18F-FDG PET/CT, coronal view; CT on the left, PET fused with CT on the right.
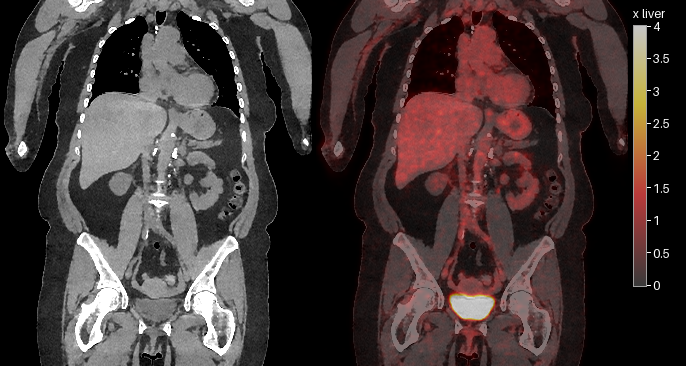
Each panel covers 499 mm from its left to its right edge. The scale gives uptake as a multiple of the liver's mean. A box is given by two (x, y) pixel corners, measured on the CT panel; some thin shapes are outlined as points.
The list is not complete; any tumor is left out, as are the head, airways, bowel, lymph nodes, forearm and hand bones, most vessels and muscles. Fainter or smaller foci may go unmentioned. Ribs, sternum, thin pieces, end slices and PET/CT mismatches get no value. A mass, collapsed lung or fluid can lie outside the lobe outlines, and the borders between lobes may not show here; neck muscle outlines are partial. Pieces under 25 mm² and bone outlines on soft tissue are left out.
The plane lies in the middle of the trunk.
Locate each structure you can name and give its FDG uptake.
Left adrenal gland: (180, 139)-(185, 154). Urinary bladder, (135, 297)-(174, 319), peak above 4 times the liver's mean, the top of the scale. The right kidney is at (109, 172)-(130, 195). Liver (79, 91)-(165, 188): mean uptake on this slice 1.0 times the whole liver's mean. Left lower lobe (214, 72)-(239, 115): mean uptake 0.2 times the liver's. Right lower lobe, (90, 81)-(137, 99), mean uptake 0.3 times the liver's. Right middle lobe, (93, 59)-(140, 85), mean uptake 0.2 times the liver's. Left upper lobe (177, 11)-(233, 75): mean uptake 0.2 times the liver's. The right upper lobe is at (97, 16)-(146, 60), mean uptake 0.2 times the liver's. Pancreas, (189, 139)-(218, 148), mean uptake 0.4 times the liver's. Stomach, (175, 109)-(215, 139), mean uptake 1.0 times the liver's. The myocardium is at outline (188, 71) (201, 72) (208, 76) (213, 84) (211, 99) (207, 104) (199, 108) (188, 108) (174, 100) (174, 97) (176, 97) (181, 101) (191, 102) (192, 104) (203, 100) (207, 93) (207, 86) (201, 78) (183, 75), mean uptake 0.6 times the liver's. Left atrium: (160, 76)-(178, 94). Right atrium (140, 67)-(159, 95): mean uptake 0.9 times the liver's. The left ventricle is at (174, 76)-(206, 103), mean uptake 1.0 times the liver's. Aorta (152, 27)-(179, 73) and (157, 129)-(174, 179): mean uptake 0.9 times the liver's. The left iliac artery is at outline (159, 221) (163, 228) (172, 237) (174, 245) (159, 230) and (181, 262)-(184, 269). Right iliac artery: (141, 226)-(147, 240) and (129, 256)-(138, 265). The left common iliac vein is at (149, 217)-(160, 234). Left external iliac vein at (182, 270)-(189, 280). Right common iliac vein: (143, 215)-(150, 226). Right iliac vein: (124, 266)-(131, 278). Inferior vena cava (140, 126)-(154, 180) and (140, 90)-(158, 113) and (146, 204)-(151, 211): mean uptake 0.9 times the liver's. The portal and splenic vein is at (188, 141)-(192, 144). The pulmonary artery is at (166, 45)-(182, 63), mean uptake 0.9 times the liver's. Left gluteus medius (226, 251)-(242, 303): mean uptake 0.2 times the liver's. Right gluteus medius, (66, 247)-(84, 303), mean uptake 0.2 times the liver's. Left gluteus minimus (216, 257)-(229, 303): mean uptake 0.3 times the liver's. Right gluteus minimus (82, 250)-(95, 295): mean uptake 0.3 times the liver's. Left iliopsoas (171, 191)-(224, 278): mean uptake 0.2 times the liver's. Right iliopsoas outline (136, 189) (140, 191) (140, 201) (142, 202) (140, 231) (135, 249) (126, 262) (123, 273) (121, 276) (117, 276) (94, 243) (93, 237) (104, 240) (112, 247) (118, 244) (122, 214): mean uptake 0.2 times the liver's. Left ilium and acetabulum outline (228, 236) (234, 237) (237, 246) (225, 255) (213, 276) (212, 283) (215, 289) (215, 291) (211, 292) (213, 295) (200, 293) (194, 299) (189, 300) (189, 310) (185, 310) (183, 304) (190, 286) (221, 248): mean uptake 0.3 times the liver's. Left pubic bone at (162, 322)-(170, 335). Right ilium and acetabulum, outline (82, 232) (86, 232) (93, 240) (93, 243) (126, 292) (128, 303) (125, 308) (122, 308) (122, 300) (118, 296) (117, 298) (112, 291) (100, 291) (99, 288) (96, 288) (100, 275) (94, 260) (89, 252) (77, 243) (77, 239), mean uptake 0.3 times the liver's. Right pubic bone at (139, 321)-(145, 333). The left femur is at (193, 291)-(234, 356), mean uptake 0.2 times the liver's. Right femur, (75, 289)-(118, 353), mean uptake 0.2 times the liver's. Left humerus: (303, 137)-(307, 144). Right humerus at (18, 140)-(25, 154) and (67, 0)-(81, 8). Left scapula at (239, 0)-(254, 4). Right scapula, (75, 0)-(100, 11), mean uptake 0.4 times the liver's. Vertebrae (parts of two levels) at (155, 181)-(162, 184) and (153, 192)-(162, 195) and (149, 200)-(166, 206). The right ribs are at (124, 19)-(133, 23) and (108, 27)-(115, 33) and (98, 41)-(104, 46) and (93, 55)-(97, 61) and (91, 70)-(93, 76) and (87, 84)-(91, 90) and (84, 99)-(88, 106) and (80, 114)-(83, 121) and (77, 130)-(79, 138) and (75, 147)-(78, 154). The left ribs are at (192, 16)-(199, 20) and (209, 22)-(217, 29) and (222, 37)-(228, 43) and (230, 51)-(234, 59) and (233, 66)-(237, 74) and (236, 82)-(240, 90) and (239, 99)-(243, 106) and (240, 114)-(243, 123) and (242, 131)-(245, 139) and (242, 154)-(245, 160).